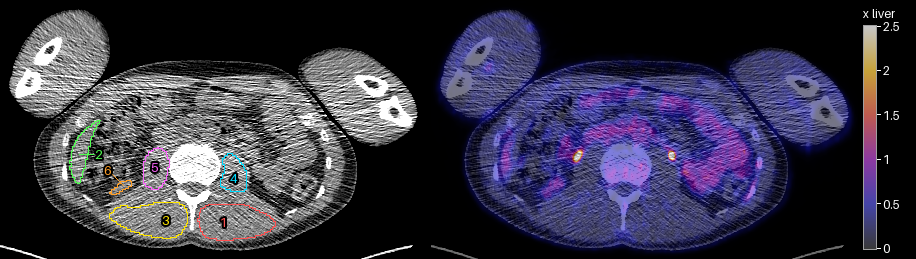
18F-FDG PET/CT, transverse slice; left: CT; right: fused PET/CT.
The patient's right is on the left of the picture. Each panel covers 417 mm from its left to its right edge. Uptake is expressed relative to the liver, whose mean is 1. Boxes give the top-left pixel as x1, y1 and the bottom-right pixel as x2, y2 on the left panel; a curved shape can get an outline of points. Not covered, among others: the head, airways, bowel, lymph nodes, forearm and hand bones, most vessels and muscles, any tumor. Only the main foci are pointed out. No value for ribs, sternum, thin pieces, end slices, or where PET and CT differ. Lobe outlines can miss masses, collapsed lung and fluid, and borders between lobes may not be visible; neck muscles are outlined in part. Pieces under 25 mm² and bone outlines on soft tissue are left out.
The slice passes through the abdomen.
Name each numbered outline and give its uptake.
1: left deep back muscles, mean uptake 0.2 times the liver's
2: liver
3: right deep back muscles, mean uptake 0.2 times the liver's
4: left psoas, mean uptake 0.2 times the liver's
5: right psoas, mean uptake 0.2 times the liver's away from the focus
6: right kidney
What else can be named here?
Aorta: x1=201 y1=134 x2=209 y2=137
Vertebra: x1=170 y1=145 x2=219 y2=184 and outline 178,190 192,198 207,190 210,192 205,200 195,205 192,222 190,206 186,201 179,198; mean uptake 0.7 times the liver's
Right ribs: x1=63 y1=136 x2=67 y2=146 and x1=62 y1=166 x2=66 y2=178
Left ribs: x1=323 y1=132 x2=327 y2=140 and x1=327 y1=159 x2=330 y2=167 and x1=317 y1=187 x2=323 y2=197
A focus of increased uptake lies over the right psoas, at x1=143 y1=151 x2=150 y2=160; peak above 2.5 times the liver's mean, the top of the scale.
There is increased uptake outside the named organs at x1=238 y1=152 x2=243 y2=159 (peak above 2.5 times the liver's mean, the top of the scale).